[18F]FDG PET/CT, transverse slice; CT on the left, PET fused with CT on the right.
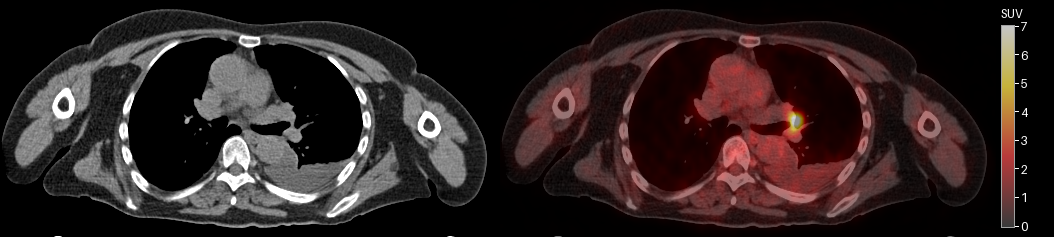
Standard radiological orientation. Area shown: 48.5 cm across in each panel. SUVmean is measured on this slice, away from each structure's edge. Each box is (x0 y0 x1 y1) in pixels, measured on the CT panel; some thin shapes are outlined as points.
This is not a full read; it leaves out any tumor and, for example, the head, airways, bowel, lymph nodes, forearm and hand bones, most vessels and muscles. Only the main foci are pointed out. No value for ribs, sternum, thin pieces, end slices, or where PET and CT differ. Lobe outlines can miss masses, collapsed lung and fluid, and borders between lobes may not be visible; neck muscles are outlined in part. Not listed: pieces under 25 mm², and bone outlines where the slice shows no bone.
Chest.
On this slice:
Lower lobe of the right lung: (135 125 239 189); mean SUV 0.6
Upper lobe of the left lung: (255 45 362 165); mean SUV 0.5
Upper lobe of the right lung: (129 39 234 155); mean SUV 0.4
Aorta: (211 55 245 91) and (255 135 285 163); mean SUV 1.7
Pulmonary artery: (231 73 270 107); mean SUV 1.7
Left paraspinal muscles: (240 185 274 206); mean SUV 1.1
Right paraspinal muscles: (195 184 228 204); mean SUV 1.1
Left humerus: (418 111 440 137); mean SUV 0.9
Right humerus: (52 88 74 118); mean SUV 0.8
Left scapula: (328 193 357 216)
Right scapula: (128 200 133 206)
Sternum: (239 35 259 46)
Vertebrae (parts of two levels): (223 138 250 169) and (217 172 254 189) and (231 196 236 203); mean SUV 2.0
Right ribs: (149 44 176 67) and (123 95 133 114) and (120 124 126 138) and (123 147 131 164) and (132 172 148 192) and (175 173 214 197)
Left ribs: (329 58 347 77) and (355 88 365 103) and (363 112 370 127) and (358 138 367 154) and (337 162 353 184) and outline 263,182 289,192 314,195 314,197 307,201 291,200 270,191
A focus of increased uptake lies in the chest, left of the midline, next to the upper lobe of the left lung, at (287 111 303 134); peak above the display maximum of SUV 7.